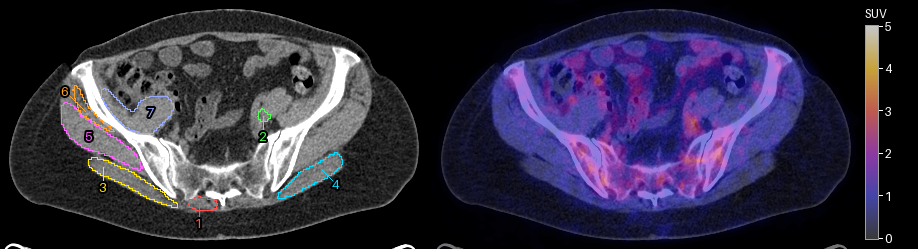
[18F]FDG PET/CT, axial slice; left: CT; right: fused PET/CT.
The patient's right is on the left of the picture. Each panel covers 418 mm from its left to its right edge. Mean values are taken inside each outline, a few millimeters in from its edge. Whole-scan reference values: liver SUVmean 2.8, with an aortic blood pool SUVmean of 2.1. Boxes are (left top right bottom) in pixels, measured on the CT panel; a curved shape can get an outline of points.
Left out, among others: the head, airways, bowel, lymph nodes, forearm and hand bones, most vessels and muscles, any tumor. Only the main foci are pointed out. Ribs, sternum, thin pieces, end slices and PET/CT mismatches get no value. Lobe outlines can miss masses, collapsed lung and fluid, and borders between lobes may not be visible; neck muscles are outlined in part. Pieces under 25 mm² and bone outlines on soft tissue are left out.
Pelvic level.
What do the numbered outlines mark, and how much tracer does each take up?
1: right deep back muscles, SUVmean 1.0
2: left iliac vein
3: right gluteus maximus, SUVmean 0.8
4: left gluteus maximus, SUVmean 0.6
5: right gluteus medius, SUVmean 0.9
6: right gluteus minimus
7: right iliopsoas, SUVmean 1.1
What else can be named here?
Left iliac artery: (254 96 262 108)
Left deep back muscles: (232 197 251 207)
Left gluteus medius: outline 358,79 364,79 368,88 368,104 359,127 345,141 297,165 298,154 311,132 345,105; SUVmean 1.0
Left iliopsoas: (261 62 334 125); SUVmean 1.0
Left ilium: outline 334,46 348,49 359,59 345,72 339,101 312,122 305,132 290,175 276,190 271,190 269,159 277,139 275,136 307,119 328,98 335,82; SUVmean 1.9
Right ilium: outline 89,60 94,84 111,115 129,131 164,143 174,196 168,195 149,176 134,145 92,110 83,83 72,75 75,66; SUVmean 1.8
Sacrum: (165 136 274 207); SUVmean 1.8